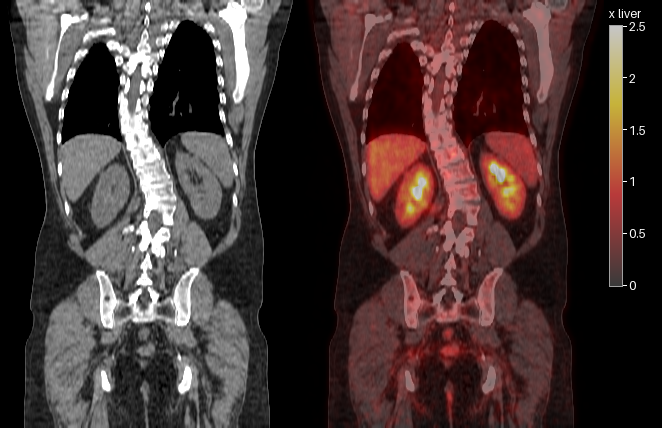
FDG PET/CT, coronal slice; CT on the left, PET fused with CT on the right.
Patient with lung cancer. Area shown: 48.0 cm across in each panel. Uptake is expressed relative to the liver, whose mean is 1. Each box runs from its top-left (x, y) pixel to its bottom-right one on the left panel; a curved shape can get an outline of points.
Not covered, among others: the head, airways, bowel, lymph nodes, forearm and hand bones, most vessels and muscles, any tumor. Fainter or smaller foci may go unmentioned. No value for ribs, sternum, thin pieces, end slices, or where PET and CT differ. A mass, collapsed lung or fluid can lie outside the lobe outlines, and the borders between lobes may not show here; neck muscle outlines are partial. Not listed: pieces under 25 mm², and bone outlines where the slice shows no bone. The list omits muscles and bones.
The plane lies in the back part of the trunk.
| Structure | Location | Uptake |
|---|---|---|
| left kidney | (176, 153) to (221, 218) | about 1.2 x liver |
| right kidney | (91, 162) to (129, 227) | about 1.4 x liver |
| liver | (61, 134) to (120, 199) | here 1.0 times the whole liver's mean |
| lower lobe of the left lung | (149, 47) to (222, 146) | about 0.3 x liver |
| lower lobe of the right lung | (62, 56) to (120, 143) | about 0.3 x liver |
| upper lobe of the left lung | (170, 22) to (214, 71) | about 0.2 x liver |
| upper lobe of the right lung | (89, 44) to (108, 55) | - |
| spleen | (181, 131) to (232, 186) | about 0.7 x liver |
On PET there is increased uptake at (186, 162) to (201, 180) and (200, 187) to (208, 193), in or next to the left kidney (brightest of these: peak above the display maximum of 2.5 x liver). On PET there is increased uptake at (104, 206) to (107, 211) and (108, 178) to (122, 199), in or next to the right kidney (highest among them: peak above the display maximum of 2.5 x liver).